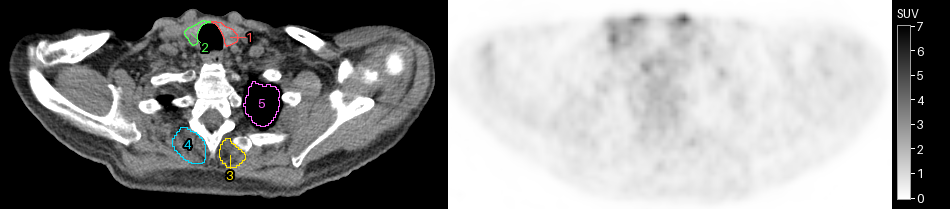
PET/CT with FDG, axial view; CT on the left, PET in inverted gray scale on the right.
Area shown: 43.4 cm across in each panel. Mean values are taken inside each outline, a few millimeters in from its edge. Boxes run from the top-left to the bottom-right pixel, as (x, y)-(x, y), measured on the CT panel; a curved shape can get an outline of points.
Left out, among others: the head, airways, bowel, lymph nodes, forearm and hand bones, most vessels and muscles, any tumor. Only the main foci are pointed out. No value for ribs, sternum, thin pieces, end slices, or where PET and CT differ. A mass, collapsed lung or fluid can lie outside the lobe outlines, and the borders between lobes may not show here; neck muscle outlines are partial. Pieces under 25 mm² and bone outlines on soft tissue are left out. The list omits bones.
Lower neck and top of the chest.
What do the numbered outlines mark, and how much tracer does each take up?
1: left thyroid lobe, SUVmean 1.8
2: right thyroid lobe
3: left deep back muscles, SUVmean 0.8
4: right deep back muscles, SUVmean 0.9
5: left upper lobe
There is a focus of increased uptake in the lower neck or upper chest, left of the midline, next to the left thyroid lobe (peak SUV 4.8 in this picture), at (229, 15)-(240, 24). There is a focus of increased uptake in the lower neck or upper chest, right of the midline, next to the right thyroid lobe (peak SUV 3.6 in this picture), at (184, 18)-(193, 22).